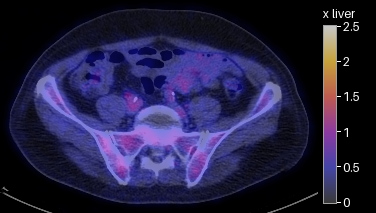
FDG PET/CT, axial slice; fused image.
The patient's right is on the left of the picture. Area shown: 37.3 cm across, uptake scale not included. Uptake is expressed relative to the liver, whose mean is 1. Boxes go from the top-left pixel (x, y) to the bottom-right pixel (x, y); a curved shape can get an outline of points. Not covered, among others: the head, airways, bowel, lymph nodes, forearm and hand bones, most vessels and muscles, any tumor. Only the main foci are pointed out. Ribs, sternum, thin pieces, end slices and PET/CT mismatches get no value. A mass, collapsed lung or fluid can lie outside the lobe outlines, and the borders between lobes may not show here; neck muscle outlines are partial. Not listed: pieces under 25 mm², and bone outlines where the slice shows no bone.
Pelvic level.
Left iliac artery: (165, 90) to (173, 99). Right iliac artery: (128, 94) to (136, 102). The left iliac vein is at (168, 99) to (185, 118). Right iliac vein at (127, 103) to (138, 114). The left paraspinal muscles are at (161, 169) to (182, 185), about 0.3 x liver. Right paraspinal muscles (132, 169) to (152, 185): about 0.4 x liver. Left gluteus maximus (205, 155) to (240, 183): about 0.2 x liver. The right gluteus maximus is at outline (66, 148) (76, 151) (104, 169) (108, 174) (108, 181) (96, 178) (70, 160) (64, 154), about 0.3 x liver. Left gluteus medius outline (274, 107) (278, 108) (277, 121) (268, 136) (214, 158) (217, 149) (229, 136) (258, 121): about 0.3 x liver. The right gluteus medius is at outline (39, 103) (88, 137) (98, 148) (100, 158) (89, 156) (53, 134) (37, 113) (36, 107), about 0.4 x liver. The left iliopsoas muscle is at (188, 95) to (258, 130), about 0.4 x liver. The right iliopsoas muscle is at (69, 96) to (126, 129), about 0.4 x liver. Left iliac bone, outline (268, 82) (278, 86) (278, 100) (271, 108) (225, 136) (209, 157) (200, 178) (195, 184) (188, 186) (187, 164) (205, 133) (225, 131) (252, 114), about 0.7 x liver. Right iliac bone outline (46, 76) (54, 78) (61, 99) (78, 119) (93, 129) (107, 131) (111, 143) (128, 166) (129, 178) (125, 184) (119, 183) (109, 170) (95, 138) (37, 93) (38, 82): about 0.7 x liver. The sacrum is at (109, 124) to (203, 165) and (141, 156) to (173, 176), about 0.7 x liver. The vertebra is at (138, 106) to (178, 119).